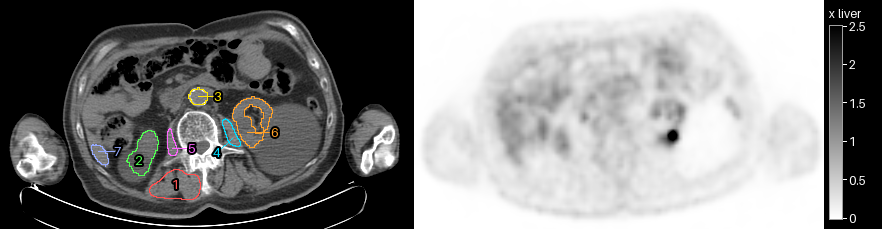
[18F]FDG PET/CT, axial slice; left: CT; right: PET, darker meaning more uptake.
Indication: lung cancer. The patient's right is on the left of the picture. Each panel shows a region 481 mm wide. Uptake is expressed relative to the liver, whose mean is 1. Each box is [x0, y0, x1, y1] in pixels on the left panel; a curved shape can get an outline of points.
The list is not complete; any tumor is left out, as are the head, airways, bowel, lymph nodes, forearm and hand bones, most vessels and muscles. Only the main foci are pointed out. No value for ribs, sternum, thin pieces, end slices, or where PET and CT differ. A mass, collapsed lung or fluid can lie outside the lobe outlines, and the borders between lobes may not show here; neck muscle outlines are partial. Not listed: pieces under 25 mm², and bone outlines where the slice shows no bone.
Abdomen.
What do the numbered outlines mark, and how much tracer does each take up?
1: right deep back muscles, mean uptake 0.3 times the liver's
2: right kidney
3: aorta, mean uptake 0.8 times the liver's
4: left psoas
5: right psoas
6: left kidney
7: liver, mean uptake on this slice 0.9 times the whole liver's mean
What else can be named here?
Inferior vena cava: [172, 101, 180, 109]
Left deep back muscles: [213, 158, 263, 195]; mean uptake 0.2 times the liver's
Left humerus: outline 386,126 393,128 393,139 387,146 376,148 372,165 365,172 361,167 363,154; mean uptake 0.2 times the liver's
Right humerus: [18, 134, 55, 171]; mean uptake 0.2 times the liver's
Vertebrae (parts of two levels): outline 193,111 205,113 213,120 220,145 243,152 225,154 221,165 217,164 211,153 207,153 203,159 195,156 189,172 179,159 165,164 182,152 177,134 178,123 186,113 and outline 209,155 216,164 213,168 207,167 205,169 205,180 209,187 209,191 205,192 202,189 203,172 199,168 193,170 192,163 194,158 197,158 202,164 205,164 205,158; mean uptake 0.6 times the liver's
Right rib: [77, 123, 82, 137]
Left ribs: [312, 60, 318, 66] and [321, 78, 326, 89] and [307, 159, 315, 165]
On PET there is increased uptake at [253, 130, 263, 141], in or next to the left kidney (peak over 2.5 x liver, where the scale ends).